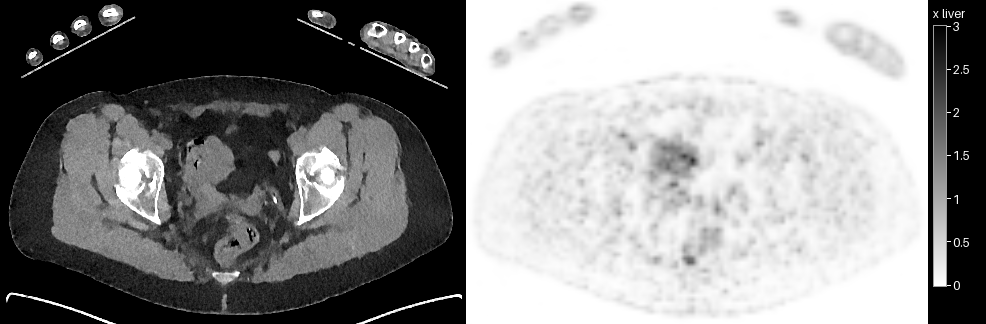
PET/CT with FDG, axial slice; CT on the left, PET in inverted gray scale on the right.
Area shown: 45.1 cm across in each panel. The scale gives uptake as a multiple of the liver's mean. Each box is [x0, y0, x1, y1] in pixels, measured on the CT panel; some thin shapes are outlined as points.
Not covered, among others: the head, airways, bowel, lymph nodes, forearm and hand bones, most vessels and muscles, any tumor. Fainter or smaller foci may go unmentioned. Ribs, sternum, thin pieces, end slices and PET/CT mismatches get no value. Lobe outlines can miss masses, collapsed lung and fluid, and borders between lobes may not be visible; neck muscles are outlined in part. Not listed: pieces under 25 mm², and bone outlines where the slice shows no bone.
The slice passes through the pelvis.
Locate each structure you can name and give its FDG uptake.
Anatomy and uptake:
- Left external iliac or femoral artery: [298, 126, 306, 134]
- Right external iliac or femoral artery: [152, 129, 160, 137]
- Left external iliac or femoral vein: [287, 132, 298, 148]
- Right external iliac or femoral vein: [159, 135, 171, 150]
- Left gluteus maximus: outline 398,191 405,202 405,222 388,241 281,281 259,279 259,268 279,252 313,235 357,228 388,205; mean uptake 0.2 times the liver's
- Right gluteus maximus: outline 62,183 69,201 85,217 126,229 177,252 191,263 195,278 189,281 165,278 61,238 56,231 55,212; mean uptake 0.2 times the liver's
- Left gluteus medius: [346, 134, 397, 222]; mean uptake 0.3 times the liver's
- Right gluteus medius: [62, 134, 103, 217]; mean uptake 0.3 times the liver's
- Left gluteus minimus: outline 356,134 361,137 363,167 360,182 351,202 332,214 349,179 352,140; mean uptake 0.3 times the liver's
- Right gluteus minimus: [95, 154, 123, 207]; mean uptake 0.3 times the liver's
- Left iliopsoas: [295, 114, 341, 150]; mean uptake 0.4 times the liver's
- Right iliopsoas: [116, 115, 161, 153]; mean uptake 0.3 times the liver's
- Left ilium and acetabulum: [296, 146, 343, 224]; mean uptake 0.3 times the liver's
- Right ilium and acetabulum: [116, 148, 163, 224]; mean uptake 0.3 times the liver's
- Coccyx or lowest sacrum: [213, 272, 237, 281]
- Left femur: [317, 167, 336, 186]
- Right femur: [116, 164, 143, 190]